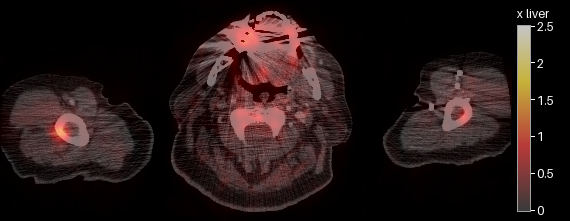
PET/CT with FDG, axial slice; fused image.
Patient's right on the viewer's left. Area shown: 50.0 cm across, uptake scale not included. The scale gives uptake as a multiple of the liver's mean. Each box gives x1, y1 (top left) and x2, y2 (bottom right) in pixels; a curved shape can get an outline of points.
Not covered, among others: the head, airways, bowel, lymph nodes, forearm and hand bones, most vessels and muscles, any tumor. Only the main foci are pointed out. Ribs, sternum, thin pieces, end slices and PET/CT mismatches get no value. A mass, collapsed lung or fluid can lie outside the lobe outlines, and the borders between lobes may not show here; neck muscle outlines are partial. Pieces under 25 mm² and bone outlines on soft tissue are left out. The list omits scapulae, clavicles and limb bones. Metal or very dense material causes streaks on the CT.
Level of the upper cervical spine.
| Structure | Location | Uptake |
|---|---|---|
| cervical vertebra | x1=231 y1=108 x2=283 y2=138 | mean uptake 0.6 times the liver's |